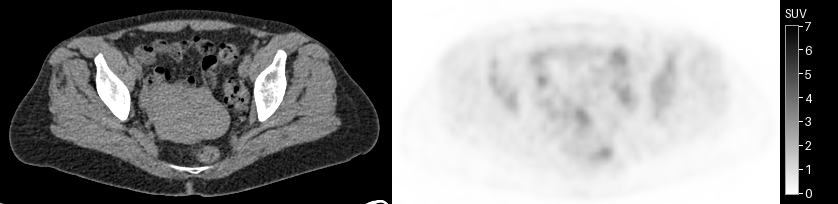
PET/CT with FDG, axial view; CT on the left, PET in inverted gray scale on the right.
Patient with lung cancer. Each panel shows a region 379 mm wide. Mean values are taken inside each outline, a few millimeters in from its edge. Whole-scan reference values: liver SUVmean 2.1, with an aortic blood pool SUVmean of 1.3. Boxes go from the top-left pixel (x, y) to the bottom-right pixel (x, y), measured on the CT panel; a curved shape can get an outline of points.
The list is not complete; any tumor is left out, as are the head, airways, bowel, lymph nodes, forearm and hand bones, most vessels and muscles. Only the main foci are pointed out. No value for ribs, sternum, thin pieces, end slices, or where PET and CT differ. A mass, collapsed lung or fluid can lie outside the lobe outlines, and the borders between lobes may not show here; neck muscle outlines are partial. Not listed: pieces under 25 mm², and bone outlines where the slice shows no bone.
Pelvic level.
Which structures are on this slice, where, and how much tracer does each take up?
| Structure | Location | Uptake |
|---|---|---|
| left external iliac artery | (244, 53) to (250, 62) | - |
| right external iliac artery | (128, 55) to (137, 65) | - |
| left external iliac vein | (238, 61) to (247, 77) | - |
| right external iliac vein | (134, 64) to (141, 77) | - |
| left gluteus maximus | outline (330, 107) (335, 115) (335, 125) (330, 131) (276, 149) (244, 168) (225, 168) (233, 155) (268, 130) (301, 123) | SUVmean about 0.5 |
| right gluteus maximus | outline (57, 115) (81, 118) (137, 141) (169, 169) (169, 174) (161, 176) (109, 152) (65, 139) (54, 129) | SUVmean about 0.5 |
| left gluteus medius | (276, 58) to (332, 123) | SUVmean about 0.8 |
| right gluteus medius | (51, 69) to (104, 120) | SUVmean about 0.6 |
| left gluteus minimus | (279, 55) to (306, 111) | SUVmean about 0.9 |
| right gluteus minimus | outline (76, 60) (86, 64) (90, 82) (107, 111) (91, 102) (77, 86) (71, 72) | SUVmean about 0.8 |
| left iliopsoas | (247, 35) to (296, 77) | SUVmean about 0.8 |
| right iliopsoas | (82, 40) to (135, 85) | SUVmean about 0.7 |
| left ilium | (254, 50) to (286, 120) | SUVmean about 1.8 |
| right ilium | (94, 55) to (129, 119) | SUVmean about 1.6 |
| coccyx or lowest sacrum | (171, 166) to (207, 172) | - |